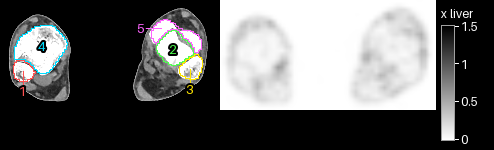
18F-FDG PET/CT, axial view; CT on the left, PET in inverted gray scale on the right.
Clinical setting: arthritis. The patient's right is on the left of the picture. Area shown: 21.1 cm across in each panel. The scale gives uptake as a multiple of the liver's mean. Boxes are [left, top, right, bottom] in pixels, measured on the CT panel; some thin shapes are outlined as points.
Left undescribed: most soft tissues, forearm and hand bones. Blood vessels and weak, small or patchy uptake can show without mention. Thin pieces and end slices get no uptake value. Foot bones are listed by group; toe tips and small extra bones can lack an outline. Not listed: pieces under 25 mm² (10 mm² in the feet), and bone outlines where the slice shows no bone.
Ankle or foot level.
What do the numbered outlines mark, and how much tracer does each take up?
1: right fibula, about 0.1 x liver
2: left tarsal bones, about 0.1 x liver
3: left fibula, about 0.1 x liver
4: right tibia, about 0.1 x liver
5: left tibia, about 0.1 x liver